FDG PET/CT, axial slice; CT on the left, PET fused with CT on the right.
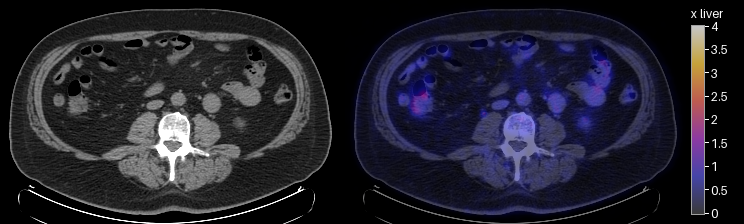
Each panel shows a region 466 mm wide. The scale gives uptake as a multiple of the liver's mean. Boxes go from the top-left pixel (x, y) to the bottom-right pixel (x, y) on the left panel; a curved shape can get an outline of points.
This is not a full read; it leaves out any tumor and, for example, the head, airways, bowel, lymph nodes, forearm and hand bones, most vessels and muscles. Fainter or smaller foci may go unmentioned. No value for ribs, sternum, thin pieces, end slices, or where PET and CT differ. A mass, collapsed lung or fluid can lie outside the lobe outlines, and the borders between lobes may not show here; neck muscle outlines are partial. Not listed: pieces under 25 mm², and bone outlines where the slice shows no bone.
Abdominal level.
On this slice:
- Left kidney: (235, 118) to (244, 127)
- Aorta: (171, 92) to (185, 105); mean uptake 0.8 times the liver's
- Inferior vena cava: (147, 99) to (163, 108)
- Left deep back muscles: (178, 156) to (228, 188); mean uptake 0.3 times the liver's
- Right deep back muscles: (121, 154) to (168, 186); mean uptake 0.3 times the liver's
- Left psoas: (194, 116) to (218, 146); mean uptake 0.3 times the liver's
- Right psoas: (129, 113) to (156, 142); mean uptake 0.3 times the liver's
- Vertebra: outline (172, 113) (178, 113) (187, 120) (189, 145) (208, 155) (197, 152) (178, 154) (173, 161) (173, 179) (170, 179) (169, 157) (160, 153) (155, 146) (161, 142) (159, 125) (162, 118); mean uptake 0.7 times the liver's